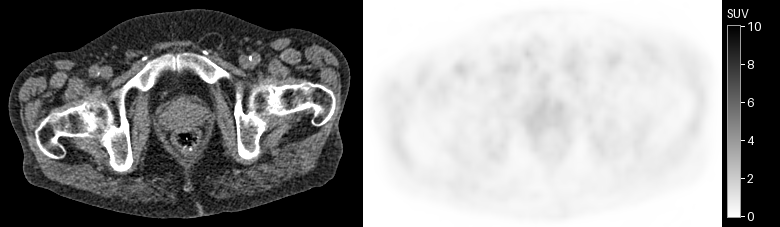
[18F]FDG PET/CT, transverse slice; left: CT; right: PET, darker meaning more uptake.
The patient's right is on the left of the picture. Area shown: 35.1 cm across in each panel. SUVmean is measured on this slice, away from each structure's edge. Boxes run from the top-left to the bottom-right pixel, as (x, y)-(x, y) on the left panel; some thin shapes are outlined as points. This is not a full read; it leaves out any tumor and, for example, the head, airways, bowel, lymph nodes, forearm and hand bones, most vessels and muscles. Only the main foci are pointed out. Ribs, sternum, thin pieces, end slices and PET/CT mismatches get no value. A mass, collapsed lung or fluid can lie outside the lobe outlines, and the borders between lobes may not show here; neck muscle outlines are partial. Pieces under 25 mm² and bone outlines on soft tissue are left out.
Pelvis.
Left femoral artery at (249, 53)-(260, 64). The right femoral artery is at (88, 65)-(100, 77). Left femoral vein: (239, 55)-(251, 67). The right femoral vein is at (101, 65)-(112, 78). Left gluteus maximus, (212, 133)-(326, 197), SUVmean 0.7. Right gluteus maximus (41, 159)-(171, 201): SUVmean 0.7. Left iliopsoas (269, 59)-(289, 78): SUVmean 0.8. The right iliopsoas is at (65, 78)-(87, 97), SUVmean 1.0. The left acetabulum and ischium are at (235, 90)-(265, 160), SUVmean 0.9. The left pubic bone is at (178, 53)-(228, 83), SUVmean 1.2. The right acetabulum, ischium and pubic bone are at outline (164, 55) (174, 58) (174, 67) (162, 70) (149, 89) (130, 87) (124, 93) (124, 117) (128, 121) (132, 161) (128, 169) (116, 171) (101, 141) (107, 130) (121, 124) (115, 91) (134, 78) (147, 62), SUVmean 0.9. Left femur (249, 82)-(335, 125): SUVmean 0.5. The right femur is at (36, 99)-(113, 157), SUVmean 0.5.